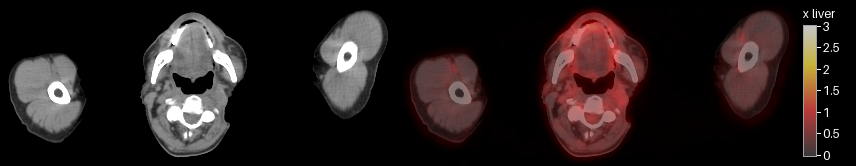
PET/CT with FDG, axial slice; CT on the left, PET fused with CT on the right.
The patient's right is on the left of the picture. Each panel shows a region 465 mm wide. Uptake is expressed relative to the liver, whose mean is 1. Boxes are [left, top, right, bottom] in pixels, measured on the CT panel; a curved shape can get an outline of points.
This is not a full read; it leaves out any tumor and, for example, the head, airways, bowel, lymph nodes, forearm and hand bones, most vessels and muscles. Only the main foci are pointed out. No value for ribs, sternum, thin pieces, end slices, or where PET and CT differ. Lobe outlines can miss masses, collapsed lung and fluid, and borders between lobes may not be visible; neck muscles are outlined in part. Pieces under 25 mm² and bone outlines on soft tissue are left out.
Level of the upper cervical spine.
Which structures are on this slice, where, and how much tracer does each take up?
Left humerus [337, 42, 356, 71]: mean uptake 0.2 times the liver's. Right humerus [48, 82, 69, 104]: mean uptake 0.1 times the liver's. Cervical vertebrae (parts of two levels): [186, 96, 200, 109] and [166, 99, 172, 103] and outline 184,106 191,110 199,107 201,110 200,113 193,111 181,113 182,119 189,125 199,122 203,113 207,111 212,113 213,118 211,120 204,118 193,128 186,126 181,119 169,120 167,115 171,108 181,111.